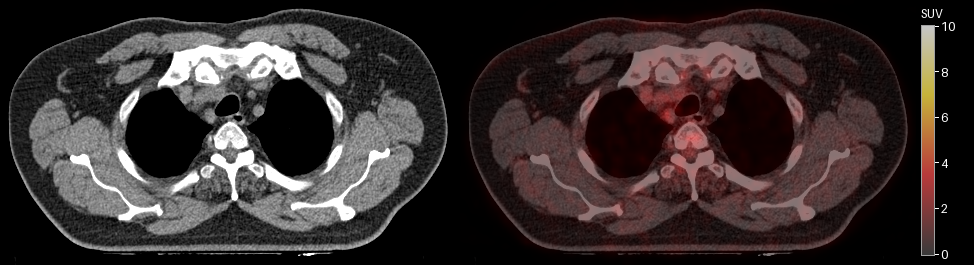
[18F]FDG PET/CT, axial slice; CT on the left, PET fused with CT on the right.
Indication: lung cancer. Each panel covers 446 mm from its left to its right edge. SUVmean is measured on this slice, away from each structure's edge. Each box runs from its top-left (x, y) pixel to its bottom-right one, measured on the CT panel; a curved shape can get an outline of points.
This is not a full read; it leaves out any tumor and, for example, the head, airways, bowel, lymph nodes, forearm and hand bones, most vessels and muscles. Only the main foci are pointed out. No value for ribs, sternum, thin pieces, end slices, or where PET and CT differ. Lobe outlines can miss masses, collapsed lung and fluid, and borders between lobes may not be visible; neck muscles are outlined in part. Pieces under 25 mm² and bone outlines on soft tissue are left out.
Chest.
| Structure | Location | Uptake |
|---|---|---|
| upper lobe of the left lung | (249, 82) to (331, 173) | mean SUV 0.5 |
| upper lobe of the right lung | (127, 90) to (210, 176) | mean SUV 0.5 |
| left paraspinal muscles | (238, 170) to (267, 196) | mean SUV 1.0 |
| right paraspinal muscles | (194, 168) to (227, 199) | mean SUV 0.9 |
| left clavicle | (249, 58) to (272, 77) | mean SUV 1.1 |
| right clavicle | (194, 62) to (219, 83) | mean SUV 0.9 |
| left scapula | outline (386, 149) (388, 155) (375, 160) (366, 176) (345, 195) (344, 203) (354, 212) (351, 217) (342, 219) (333, 207) (292, 207) (297, 202) (319, 204) (339, 196) (363, 175) (370, 152) | mean SUV 0.8 |
| right scapula | outline (82, 154) (87, 156) (100, 182) (117, 189) (135, 206) (159, 205) (161, 212) (145, 211) (127, 219) (120, 218) (128, 209) (120, 195) (99, 185) (85, 165) (70, 159) (73, 155) | - |
| sternum | (201, 42) to (260, 68) | - |
| vertebrae (parts of two levels) | (214, 122) to (247, 149) and (240, 151) to (250, 156) and outline (212, 156) (222, 157) (228, 164) (233, 164) (238, 157) (251, 156) (250, 163) (241, 164) (234, 173) (236, 198) (232, 198) (228, 171) (214, 163) and (249, 164) to (262, 176) and (201, 165) to (211, 175) | mean SUV 2.1 |
| right ribs | (158, 53) to (187, 87) and (120, 91) to (137, 121) and (120, 151) to (145, 181) and (175, 171) to (198, 187) | - |
| left ribs | (274, 47) to (300, 79) and (326, 94) to (342, 123) and (323, 147) to (340, 173) and outline (263, 164) (292, 182) (304, 184) (297, 189) (284, 186) (267, 176) | - |